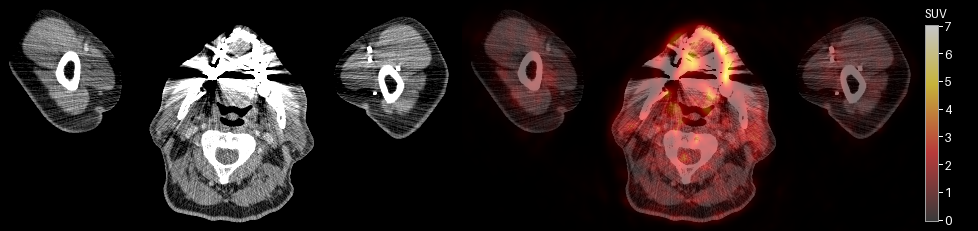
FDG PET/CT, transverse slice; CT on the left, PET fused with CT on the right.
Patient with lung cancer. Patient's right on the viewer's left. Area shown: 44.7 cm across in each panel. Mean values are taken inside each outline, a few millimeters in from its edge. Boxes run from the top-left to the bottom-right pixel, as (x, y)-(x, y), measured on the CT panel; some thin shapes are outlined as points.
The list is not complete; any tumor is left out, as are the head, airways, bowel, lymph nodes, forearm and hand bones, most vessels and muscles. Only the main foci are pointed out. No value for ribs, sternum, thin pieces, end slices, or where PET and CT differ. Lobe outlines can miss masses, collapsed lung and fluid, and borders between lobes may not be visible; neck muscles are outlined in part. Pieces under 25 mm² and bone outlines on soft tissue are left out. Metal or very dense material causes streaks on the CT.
Level of the upper cervical spine.
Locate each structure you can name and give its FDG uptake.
The left humerus is at (379, 64)-(403, 103), SUVmean 0.4. Right humerus (56, 51)-(80, 91): SUVmean 0.8. Cervical vertebra (202, 130)-(254, 183): SUVmean 1.9.
A focus of increased uptake lies at the level of the upper neck, over 4 cm in front of the spine, at (257, 44)-(263, 53); peak SUV 6.1 in this picture. There is a focus of increased uptake at the level of the upper neck, over 4 cm in front of the spine, left of the midline (peak SUV 5.7 in this picture), at (262, 63)-(268, 80).